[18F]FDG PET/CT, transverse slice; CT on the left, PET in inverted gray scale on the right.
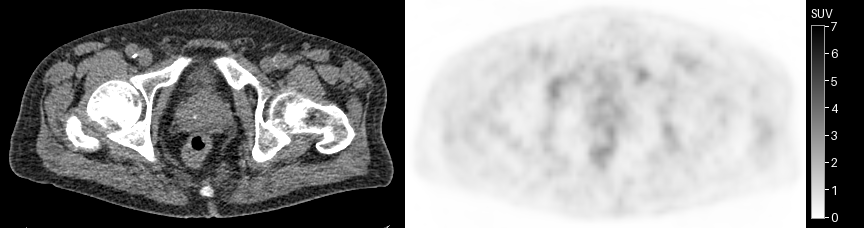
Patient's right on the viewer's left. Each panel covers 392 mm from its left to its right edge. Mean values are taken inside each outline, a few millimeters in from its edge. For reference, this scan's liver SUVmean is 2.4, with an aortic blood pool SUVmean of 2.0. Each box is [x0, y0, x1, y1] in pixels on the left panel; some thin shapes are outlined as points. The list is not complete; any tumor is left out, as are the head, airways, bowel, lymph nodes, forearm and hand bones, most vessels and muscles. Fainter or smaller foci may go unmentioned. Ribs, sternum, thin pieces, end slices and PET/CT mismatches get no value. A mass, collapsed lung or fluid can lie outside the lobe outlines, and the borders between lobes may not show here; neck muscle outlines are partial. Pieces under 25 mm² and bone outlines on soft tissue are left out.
The slice passes through the pelvis.
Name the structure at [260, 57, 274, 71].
Left femoral vein.
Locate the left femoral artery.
At [274, 54, 287, 67].
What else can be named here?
Left gluteus maximus: [229, 148, 365, 201]; mean SUV 0.7
Right iliopsoas muscle: [91, 51, 127, 73]; mean SUV 0.9
Right gluteus medius: [45, 102, 67, 141]; mean SUV 1.0
Right femoral artery: [126, 45, 138, 58]
Right femoral vein: [139, 49, 151, 65]
Coccyx or lowest sacrum: [200, 185, 211, 196]
Left acetabulum, ischium and pubis: outline 220,57 231,57 258,82 265,99 262,116 281,126 290,140 270,159 260,162 252,156 259,91 250,82 241,88 232,87 215,67 214,60; mean SUV 1.6
Left femur: [269, 90, 354, 153]; mean SUV 0.7
Right acetabulum, superior pubic ramus and ischium: outline 182,57 191,61 176,81 154,94 151,102 148,133 154,159 149,161 138,151 109,136 130,125 137,118 140,105 142,109 145,107 145,97 139,88 134,88 132,77 161,71; mean SUV 1.5
Bladder: [187, 67, 214, 86]; SUV up to 2.2 here
Left iliopsoas muscle: [288, 66, 325, 99]; mean SUV 0.9
Right femur: [66, 80, 141, 148]; mean SUV 0.7
Right gluteus maximus: outline 48,142 91,162 139,169 162,177 176,186 184,199 181,204 169,204 55,170 43,158 43,146; mean SUV 0.7